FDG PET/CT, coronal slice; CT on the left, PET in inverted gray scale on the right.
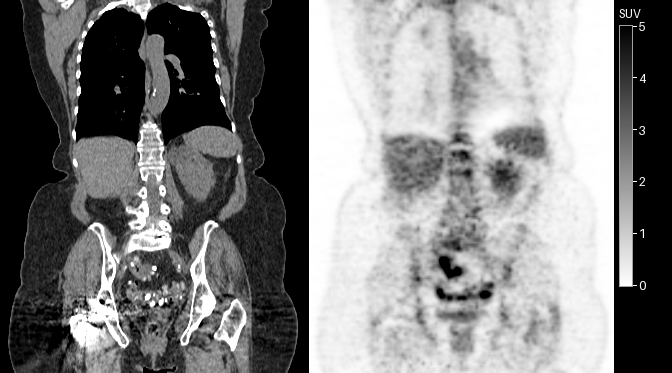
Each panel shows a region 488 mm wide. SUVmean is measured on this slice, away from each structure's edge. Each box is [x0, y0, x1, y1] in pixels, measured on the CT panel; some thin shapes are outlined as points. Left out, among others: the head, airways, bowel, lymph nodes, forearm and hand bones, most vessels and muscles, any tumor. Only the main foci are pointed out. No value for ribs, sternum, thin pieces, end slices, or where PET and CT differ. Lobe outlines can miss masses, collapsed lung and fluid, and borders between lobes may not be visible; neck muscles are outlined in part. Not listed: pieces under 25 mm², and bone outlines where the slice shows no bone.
The plane lies in the back part of the trunk.
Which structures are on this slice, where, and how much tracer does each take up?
Left kidney, [172, 146, 214, 201], SUVmean 2.7, similar to the liver. The liver is at [76, 137, 133, 198], SUVmean 2.7. The left lower lobe is at [162, 62, 231, 143], SUVmean 0.5, well below the liver. Right lower lobe [76, 58, 143, 141]: SUVmean 0.7, well below the liver. The left upper lobe is at [146, 4, 213, 65], SUVmean 0.6, well below the liver. Right upper lobe [80, 9, 142, 70]: SUVmean 0.7, well below the liver. The spleen is at [183, 126, 236, 156], SUVmean 2.9, similar to the liver. Aorta, [146, 34, 168, 115], SUVmean 2.1, below the liver. The left iliac vein is at [169, 249, 185, 267]. Pulmonary artery: outline 167,54 173,54 178,58 179,66 182,71 181,74 177,67 167,59. Right gluteus maximus at [66, 283, 70, 293]. Left gluteus medius, [208, 229, 241, 295], SUVmean 0.8. Right gluteus medius, [64, 231, 97, 297], SUVmean 0.8. The left gluteus minimus is at outline 207,264 213,280 222,292 222,295 219,295 212,290 210,286 207,276. The left psoas is at [166, 165, 182, 216]. Left iliacus [189, 234, 201, 256]: SUVmean 0.9. Right psoas at [127, 169, 137, 188] and [125, 199, 127, 203]. Right iliacus: [106, 232, 113, 246]. Left ilium, acetabulum and ischium, outline 210,219 215,221 218,226 213,229 208,238 203,255 203,271 215,301 209,314 199,321 195,329 191,330 187,337 187,342 181,344 180,336 188,327 194,286 190,268 202,248 204,225, SUVmean 1.6. Right hip bone, outline 92,223 100,223 105,243 114,262 114,275 110,283 110,291 117,313 119,329 127,339 127,344 124,348 120,348 118,341 108,331 106,322 94,320 92,316 90,300 95,298 100,290 103,263 103,253 99,240 96,234 88,228, SUVmean 1.8. Sacrum, [125, 232, 170, 250], SUVmean 3.2. Left femur [215, 298, 245, 351] and [212, 304, 214, 308]: SUVmean 1.4. The right femur is at [70, 311, 87, 344], SUVmean 0.7. The right humerus is at [57, 0, 63, 1]. Right scapula at [61, 0, 72, 8]. The vertebrae (parts of 9 levels) are at [131, 0, 149, 8] and [137, 7, 147, 18] and [143, 124, 154, 128] and [137, 129, 161, 145] and [138, 148, 164, 164] and [139, 167, 163, 181] and [160, 186, 165, 194] and [138, 187, 145, 198] and [127, 201, 147, 215] and [161, 204, 168, 213] and [129, 216, 144, 228] and [143, 221, 170, 235], SUVmean 3.3. Right ribs: [123, 0, 125, 3] and [98, 2, 121, 14] and [88, 21, 93, 27] and [82, 32, 85, 36] and [78, 43, 82, 50] and [76, 54, 79, 63] and [76, 71, 79, 78] and [76, 86, 79, 95] and [75, 107, 77, 115] and [72, 131, 75, 140] and [73, 159, 75, 166]. Left ribs: [179, 6, 191, 10] and [200, 11, 207, 18] and [207, 21, 212, 27] and [210, 32, 214, 36] and [211, 43, 215, 51] and [214, 58, 218, 66] and [216, 75, 220, 85] and [221, 96, 224, 106] and [232, 122, 234, 132] and [237, 156, 239, 162].
On PET there is increased uptake at [188, 171, 201, 179], in or next to the left kidney (peak SUV 4.6 in this picture).
Further areas of uptake in the abdomen or pelvis: [130, 257, 152, 278], [127, 289, 143, 299], [170, 291, 181, 297] and [147, 296, 157, 299]; highest among them: peak above SUV 5, the top of the scale.